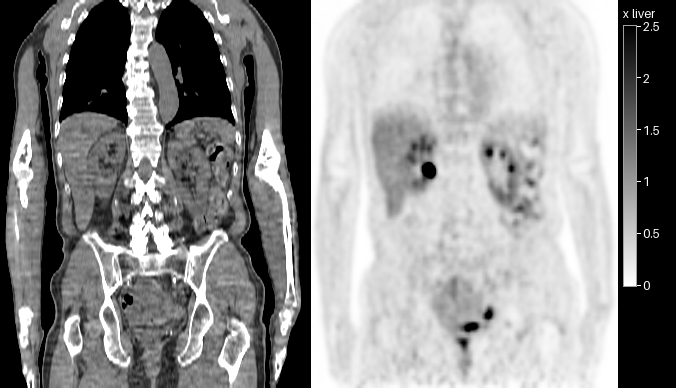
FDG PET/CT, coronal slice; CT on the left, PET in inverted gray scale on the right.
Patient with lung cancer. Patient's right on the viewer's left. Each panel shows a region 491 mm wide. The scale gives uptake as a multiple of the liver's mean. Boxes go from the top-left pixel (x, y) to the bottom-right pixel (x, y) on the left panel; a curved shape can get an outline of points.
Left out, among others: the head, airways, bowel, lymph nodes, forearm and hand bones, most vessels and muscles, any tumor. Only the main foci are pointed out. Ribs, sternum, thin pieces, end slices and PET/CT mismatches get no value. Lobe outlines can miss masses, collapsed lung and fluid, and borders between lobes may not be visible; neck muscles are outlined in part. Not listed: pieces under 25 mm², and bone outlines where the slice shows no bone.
The plane lies in the back part of the trunk.
| Structure | Location | Uptake |
|---|---|---|
| left kidney | (167, 141) to (209, 209) | mean uptake 1.3 times the liver's |
| right kidney | (89, 131) to (125, 193) | mean uptake 1.4 times the liver's |
| liver | (60, 113) to (115, 227) | here 1.0 times the whole liver's mean |
| left lower lobe | (156, 6) to (233, 127) | mean uptake 0.3 times the liver's |
| right lower lobe | (59, 41) to (128, 121) | mean uptake 0.3 times the liver's |
| left upper lobe | outline (173, 0) (188, 0) (189, 3) (193, 3) (199, 9) (212, 31) (220, 62) (214, 52) (211, 41) (202, 30) (199, 22) (196, 21) (196, 16) (190, 12) (190, 9) (185, 8) (184, 5) (174, 5) (173, 8) (167, 8) | - |
| right upper lobe | (67, 0) to (129, 68) | mean uptake 0.3 times the liver's |
| spleen | (174, 119) to (233, 143) | mean uptake 0.7 times the liver's |
| aorta | (149, 44) to (179, 121) | mean uptake 0.8 times the liver's |
| left deep back muscles | (159, 203) to (170, 212) and (170, 222) to (173, 224) | - |
| left gluteus maximus | (247, 291) to (253, 309) | - |
| left gluteus medius | (210, 244) to (250, 318) | mean uptake 0.3 times the liver's |
| right gluteus medius | (63, 241) to (96, 315) | mean uptake 0.4 times the liver's |
| left gluteus minimus | (212, 300) to (217, 309) | - |
| left psoas | (162, 163) to (171, 177) | - |
| right psoas | (125, 166) to (129, 174) | - |
| left hip bone | outline (212, 232) (225, 232) (228, 238) (217, 247) (205, 272) (205, 299) (210, 307) (213, 321) (203, 335) (199, 356) (192, 359) (187, 365) (180, 365) (177, 357) (188, 343) (191, 316) (196, 303) (196, 291) (187, 281) (191, 262) (190, 247) (203, 247) (210, 240) | mean uptake 0.4 times the liver's |
| right hip bone | outline (93, 232) (103, 244) (112, 244) (115, 247) (113, 262) (118, 272) (118, 284) (110, 294) (110, 299) (118, 319) (119, 343) (121, 344) (121, 349) (124, 350) (125, 356) (129, 357) (128, 365) (118, 365) (112, 359) (108, 359) (106, 353) (104, 329) (100, 321) (100, 310) (105, 299) (102, 275) (94, 250) (86, 243) (83, 237) (83, 235) (92, 235) | mean uptake 0.4 times the liver's |
| sacrum | (114, 244) to (190, 284) | mean uptake 0.5 times the liver's |
| left femur | (218, 319) to (249, 384) | mean uptake 0.2 times the liver's |
| right femur | (64, 316) to (81, 359) | mean uptake 0.2 times the liver's |
| left humerus | (255, 128) to (280, 177) | mean uptake 0.2 times the liver's |
| right humerus | (13, 128) to (32, 180) | mean uptake 0.2 times the liver's |
| left scapula | outline (212, 0) (215, 0) (217, 12) (219, 13) (219, 15) (228, 16) (228, 21) (226, 22) (226, 24) (221, 24) (221, 22) (219, 21) (215, 8) (215, 3) (212, 2) | - |
| right scapula | outline (80, 0) (85, 0) (85, 2) (81, 2) (80, 5) (78, 5) (77, 8) (74, 9) (69, 27) (64, 30) (64, 28) (62, 27) (62, 22) (64, 21) (64, 19) (71, 18) (73, 6) (75, 5) (75, 3) (79, 3) | - |
| vertebrae (parts of 15 levels) | (141, 0) to (151, 2) and (129, 0) to (143, 12) and outline (147, 3) (159, 3) (158, 8) (155, 8) (154, 12) (151, 13) (153, 16) (153, 21) (141, 21) (140, 18) (137, 18) (136, 21) (134, 16) (140, 16) (141, 19) (148, 19) (151, 15) and (132, 22) to (152, 40) and (130, 38) to (148, 52) and (129, 53) to (146, 65) and (127, 66) to (147, 77) and (132, 78) to (152, 93) and (130, 94) to (154, 109) and (129, 113) to (157, 130) and (130, 131) to (160, 149) and (132, 153) to (159, 165) and (125, 172) to (164, 202) and (156, 191) to (160, 199) and (130, 194) to (135, 202) and outline (146, 200) (152, 215) (149, 215) (149, 213) (146, 212) (145, 215) (142, 216) (143, 224) (138, 224) (136, 216) (137, 213) (139, 213) (140, 216) (141, 215) and (155, 213) to (158, 218) and (159, 213) to (162, 218) and outline (133, 216) (135, 216) (137, 222) (135, 227) (140, 228) (141, 232) (147, 222) (150, 222) (154, 228) (161, 228) (164, 225) (162, 228) (162, 237) (153, 234) (150, 227) (143, 237) (138, 237) (136, 228) (132, 227) and (155, 225) to (170, 246) and (130, 228) to (147, 246) | mean uptake 0.7 times the liver's |
| right ribs | (120, 0) to (128, 5) and (78, 13) to (87, 24) and (130, 16) to (132, 24) and (68, 34) to (74, 46) and (63, 56) to (68, 65) and (59, 75) to (65, 87) and (57, 97) to (61, 109) and (55, 122) to (58, 137) and (58, 153) to (61, 165) and (65, 185) to (69, 193) | - |
| left ribs | (160, 0) to (168, 8) and (204, 13) to (213, 24) and (154, 16) to (157, 27) and (215, 34) to (220, 43) and (221, 56) to (225, 65) and (226, 78) to (232, 90) and (232, 106) to (236, 121) and (236, 131) to (240, 143) and (234, 163) to (236, 174) and (228, 191) to (231, 196) | - |
On PET there is increased uptake at (175, 147) to (181, 155) and (198, 166) to (202, 171), in or next to the left kidney (brightest of these: peak above 2.5 times the liver's mean, the top of the scale). On PET there is increased uptake at (111, 163) to (124, 177), in or next to the right kidney (peak above 2.5 times the liver's mean, the top of the scale).
There is also increased uptake at (174, 310) to (181, 318) (peak above 2.5 times the liver's mean, the top of the scale), outside the named organs. Uptake is also increased at (153, 322) to (166, 331) and (149, 338) to (155, 346) (brightest of these: peak above 2.5 times the liver's mean, the top of the scale).